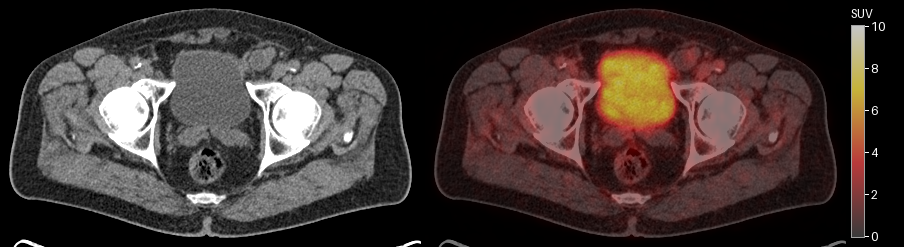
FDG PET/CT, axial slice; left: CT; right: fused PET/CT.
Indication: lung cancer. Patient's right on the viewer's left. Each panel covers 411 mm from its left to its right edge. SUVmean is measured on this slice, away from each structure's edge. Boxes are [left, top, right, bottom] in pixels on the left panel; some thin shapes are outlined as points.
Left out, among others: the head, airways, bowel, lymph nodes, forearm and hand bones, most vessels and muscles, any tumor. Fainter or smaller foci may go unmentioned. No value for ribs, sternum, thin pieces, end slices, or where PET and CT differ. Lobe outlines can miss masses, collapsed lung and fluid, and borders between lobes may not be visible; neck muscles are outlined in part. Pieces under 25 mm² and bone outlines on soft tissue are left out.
Pelvic level.
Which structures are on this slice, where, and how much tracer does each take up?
[{"structure": "urinary bladder", "location": "[170, 51, 250, 127]", "uptake": "peak SUV 7.8 in this picture"}, {"structure": "left external iliac or femoral artery", "location": "[287, 59, 299, 72]"}, {"structure": "right external iliac or femoral artery", "location": "[130, 57, 142, 67]"}, {"structure": "left external iliac or femoral vein", "location": "[272, 64, 286, 78]"}, {"structure": "right external iliac or femoral vein", "location": "[141, 62, 153, 75]"}, {"structure": "left gluteus maximus", "location": "[226, 153, 371, 218]", "uptake": "SUVmean 0.8"}, {"structure": "right gluteus maximus", "location": "[44, 148, 180, 213]", "uptake": "SUVmean 0.8"}, {"structure": "left gluteus medius", "location": "[341, 147, 350, 152]"}, {"structure": "right gluteus medius", "location": "[43, 97, 79, 147]", "uptake": "SUVmean 1.2"}, {"structure": "right gluteus minimus", "location": "[73, 114, 94, 136]"}, {"structure": "left iliopsoas", "location": "[290, 62, 331, 87]", "uptake": "SUVmean 0.8"}, {"structure": "right iliopsoas", "location": "[95, 56, 132, 81]", "uptake": "SUVmean 1.1"}, {"structure": "left hip bone around the acetabulum", "location": "outline 246,82 285,85 291,92 277,105 277,123 289,133 299,134 308,141 302,149 267,164 262,170 260,165 266,150 264,113 250,96", "uptake": "SUVmean 1.4"}, {"structure": "right hip bone around the acetabulum", "location": "[112, 79, 176, 164]", "uptake": "SUVmean 1.4"}, {"structure": "coccyx or lowest sacrum", "location": "[187, 193, 223, 203]"}, {"structure": "left femur", "location": "[273, 91, 321, 139] and [345, 133, 350, 141]", "uptake": "SUVmean 0.8"}, {"structure": "right femur", "location": "[99, 87, 148, 133]", "uptake": "SUVmean 0.9"}]